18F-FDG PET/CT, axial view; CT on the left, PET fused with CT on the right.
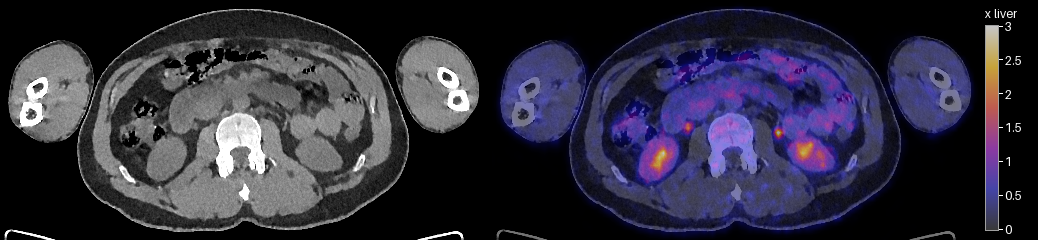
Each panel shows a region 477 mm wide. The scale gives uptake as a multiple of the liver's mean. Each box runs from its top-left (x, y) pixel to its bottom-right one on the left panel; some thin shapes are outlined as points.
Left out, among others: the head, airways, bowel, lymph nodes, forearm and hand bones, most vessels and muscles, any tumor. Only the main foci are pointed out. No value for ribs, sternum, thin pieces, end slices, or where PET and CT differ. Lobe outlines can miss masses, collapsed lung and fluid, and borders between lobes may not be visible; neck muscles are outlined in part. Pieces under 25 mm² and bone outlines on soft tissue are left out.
The slice passes through the abdomen.
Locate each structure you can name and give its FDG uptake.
Left kidney, (297, 138) to (340, 169), mean uptake 1.6 times the liver's. The right kidney is at (146, 138) to (185, 178), mean uptake 1.5 times the liver's. The aorta is at (232, 93) to (250, 109). Inferior vena cava, (198, 98) to (222, 119), mean uptake 0.9 times the liver's. The left deep back muscles are at (254, 167) to (310, 212), mean uptake 0.3 times the liver's. Right deep back muscles, (171, 173) to (238, 215), mean uptake 0.2 times the liver's. Left psoas, (262, 121) to (281, 155), mean uptake 0.1 times the liver's. Right psoas (197, 127) to (215, 160): mean uptake 0.1 times the liver's. Vertebrae (parts of two levels), (214, 113) to (277, 177) and (228, 163) to (231, 171) and (240, 186) to (247, 195), mean uptake 0.8 times the liver's. The right rib is at (119, 165) to (133, 181). The left rib is at (354, 154) to (364, 170).
Increased uptake in or close to the left kidney lies at (308, 143) to (319, 156); peak uptake 2.6 times the liver's mean. On PET there is increased uptake at (161, 149) to (173, 167), in or next to the right kidney (peak above 3 times the liver's mean, the top of the scale).
Further areas of uptake in the abdomen or pelvis: (283, 130) to (289, 135); peak above 3 times the liver's mean, the top of the scale.